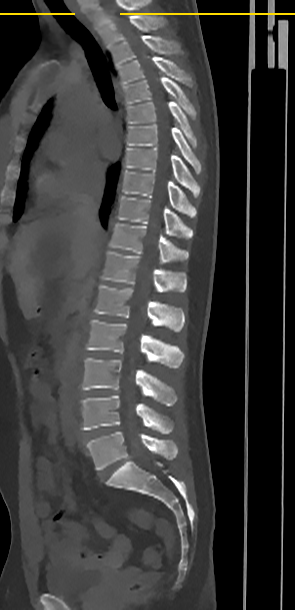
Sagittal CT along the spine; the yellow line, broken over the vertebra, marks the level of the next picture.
The line runs through the body of T1.
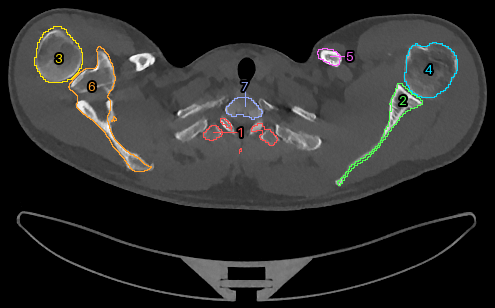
Axial CT, bone window.
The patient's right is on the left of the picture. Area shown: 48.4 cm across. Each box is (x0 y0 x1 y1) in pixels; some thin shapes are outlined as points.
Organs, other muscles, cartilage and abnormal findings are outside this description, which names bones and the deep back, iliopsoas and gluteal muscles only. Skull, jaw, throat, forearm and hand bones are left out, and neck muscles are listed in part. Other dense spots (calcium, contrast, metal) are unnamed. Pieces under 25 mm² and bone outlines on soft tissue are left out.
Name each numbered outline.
1: T2 vertebra
2: left scapula
3: right humerus
4: left humerus
5: left clavicle
6: right scapula
7: T1 vertebra
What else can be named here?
Left 1st rib: (289 107 317 121) and (260 100 275 108)
Left 2nd rib: (274 124 321 149)
Right 1st rib: outline 220,99 223,99 223,101 219,105 202,109 187,117 176,115 178,110 191,104 205,104
Right 2nd rib: (173 120 207 142)
Right clavicle: (131 51 158 68)
Left deep back muscles: (245 139 275 174)
Right deep back muscles: (201 136 235 172)